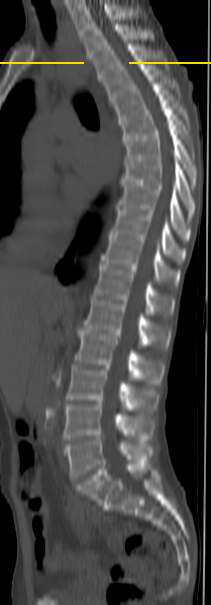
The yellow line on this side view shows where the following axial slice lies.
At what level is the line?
The line crosses the T3 vertebral body.
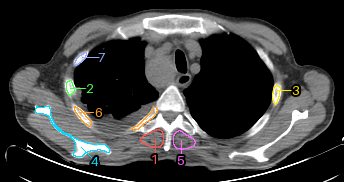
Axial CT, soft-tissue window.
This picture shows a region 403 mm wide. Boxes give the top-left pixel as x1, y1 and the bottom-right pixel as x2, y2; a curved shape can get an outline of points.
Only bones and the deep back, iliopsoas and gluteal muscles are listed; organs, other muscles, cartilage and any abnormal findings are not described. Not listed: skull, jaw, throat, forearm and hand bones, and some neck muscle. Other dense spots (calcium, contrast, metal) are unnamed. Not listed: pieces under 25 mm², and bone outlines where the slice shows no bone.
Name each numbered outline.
1: right deep back muscles
2: right 3rd rib
3: left 3rd rib
4: right scapula
5: left deep back muscles
6: right 4th rib
7: right 2nd rib
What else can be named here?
T3 vertebra: x1=157 y1=86 x2=184 y2=111 and x1=164 y1=127 x2=172 y2=149
Part of T4: outline 159,114 168,125 171,125 180,115 194,132 189,134 177,125 170,127 161,124 146,133 143,132 142,128
Left 2nd rib: x1=258 y1=49 x2=272 y2=69
Left 4th rib: x1=249 y1=115 x2=268 y2=135 and x1=183 y1=110 x2=201 y2=132
Sternum: x1=143 y1=14 x2=204 y2=34
Left scapula: outline 295,110 307,111 306,117 297,119 285,134 266,149 265,160 260,161 247,154 230,156 234,151 250,151 275,140 290,125